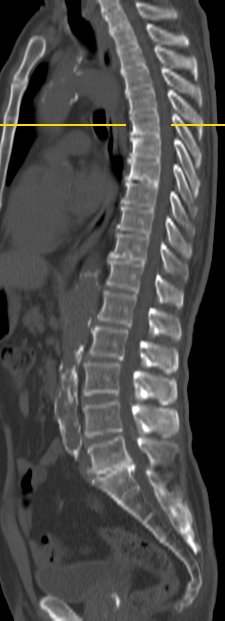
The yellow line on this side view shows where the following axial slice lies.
The line crosses the T6 vertebral body.
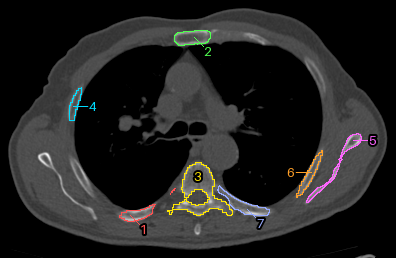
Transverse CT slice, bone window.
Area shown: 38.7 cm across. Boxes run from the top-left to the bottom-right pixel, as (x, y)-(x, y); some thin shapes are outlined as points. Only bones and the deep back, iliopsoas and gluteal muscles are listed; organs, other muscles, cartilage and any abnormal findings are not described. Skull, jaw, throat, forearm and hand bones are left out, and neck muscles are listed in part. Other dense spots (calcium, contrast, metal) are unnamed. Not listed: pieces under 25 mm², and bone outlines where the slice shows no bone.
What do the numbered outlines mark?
1: right rib 6
2: sternum
3: T6
4: right rib 4
5: left scapula
6: left rib 5
7: left rib 6
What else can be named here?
Part of T5: (195, 222)-(200, 234)
Left rib 3: (259, 38)-(269, 44)
Left rib 4: (306, 59)-(325, 97)
Right rib 5: (72, 159)-(94, 197)
Right scapula: outline (41, 152) (49, 154) (66, 192) (78, 203) (90, 207) (95, 218) (63, 192) (57, 174) (38, 159) (37, 156)
Left paraspinal muscles: (204, 212)-(240, 232)
Right paraspinal muscles: (156, 213)-(192, 232)